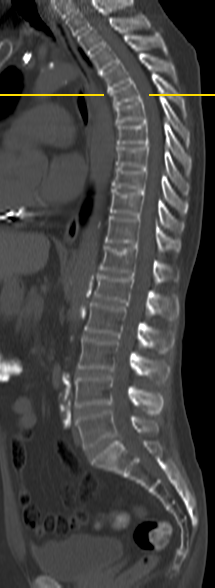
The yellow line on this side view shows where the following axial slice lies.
The line crosses the T5 vertebral body.
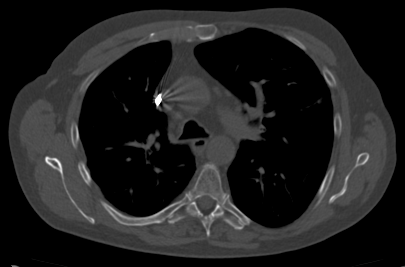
Transverse CT slice, bone window.
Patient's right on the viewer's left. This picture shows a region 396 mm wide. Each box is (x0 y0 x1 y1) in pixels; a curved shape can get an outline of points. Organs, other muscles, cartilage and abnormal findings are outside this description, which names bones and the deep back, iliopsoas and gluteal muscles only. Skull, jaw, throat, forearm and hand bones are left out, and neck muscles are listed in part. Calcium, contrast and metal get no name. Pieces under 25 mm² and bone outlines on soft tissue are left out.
The T5 vertebra is at (190 164 224 202) and (202 217 213 234). Part of T6: (225 217 243 228) and (187 201 201 214) and (210 204 223 217) and (168 213 183 222). Left rib 3 at (287 36 306 49). Left rib 4: (324 67 335 86). Left rib 5: (334 113 341 137). The left rib 6 is at (223 194 249 224) and (314 166 333 208). The right rib 2 is at (137 33 155 43). The right rib 3 is at (80 72 96 91). Right rib 4 at (71 123 78 148). The right rib 5 is at (79 163 90 186). Right rib 6 at outline 186,193 189,199 185,205 161,222 144,225 120,223 102,203 125,217 144,218 179,201. Sternum at (191 24 216 39). Left scapula at outline 364,152 368,154 367,161 351,172 344,193 329,201 330,197 342,188 345,178 355,165 358,155. The right scapula is at outline 47,156 59,160 70,196 77,206 93,219 93,222 89,221 73,204 64,188 59,172 45,162. Left paraspinal muscles: (213 223 246 242). Right paraspinal muscles: (164 218 201 239).